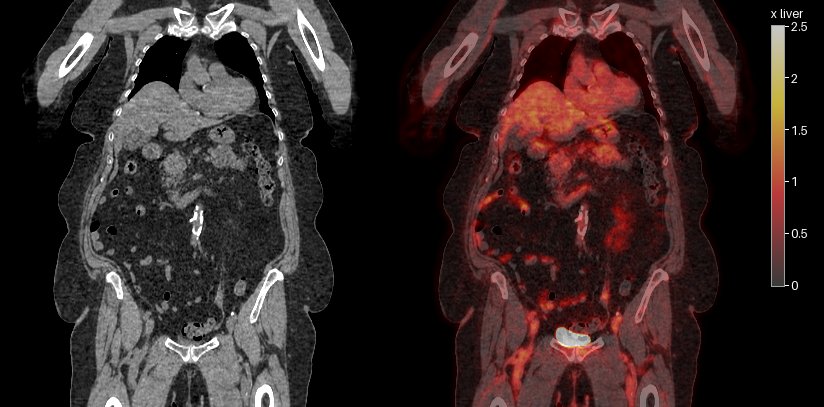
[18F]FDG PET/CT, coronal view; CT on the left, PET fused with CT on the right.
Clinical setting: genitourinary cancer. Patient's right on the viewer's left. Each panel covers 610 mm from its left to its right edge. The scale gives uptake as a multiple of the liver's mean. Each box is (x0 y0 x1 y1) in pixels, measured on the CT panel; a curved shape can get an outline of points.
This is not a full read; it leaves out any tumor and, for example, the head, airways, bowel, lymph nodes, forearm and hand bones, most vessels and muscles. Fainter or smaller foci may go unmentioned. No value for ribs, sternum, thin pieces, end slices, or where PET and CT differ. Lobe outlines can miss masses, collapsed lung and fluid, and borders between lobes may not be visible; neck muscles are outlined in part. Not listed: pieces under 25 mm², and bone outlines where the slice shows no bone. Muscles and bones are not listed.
The plane lies in the middle of the trunk.
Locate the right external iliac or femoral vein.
At (145 319 153 336).
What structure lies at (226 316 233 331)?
Left external iliac or femoral vein.
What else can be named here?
Portal and splenic vein: (179 164 186 170) and (202 157 208 162) and (163 127 169 131)
Pancreas: (208 146 246 172) and (162 154 187 186) and (171 192 178 198); mean uptake 0.7 times the liver's
Aorta: (188 59 207 84) and (191 206 201 242); mean uptake 0.8 times the liver's
Right atrium: (178 73 199 107); mean uptake 0.8 times the liver's
Right ventricle: (196 72 229 116); mean uptake 0.9 times the liver's
Urinary bladder: (178 337 191 345)
Right external iliac artery: (144 312 150 320)
Liver: (114 82 216 156) and (114 164 117 175); mean uptake on this slice 0.9 times the whole liver's mean
Right upper lobe: (141 38 189 71); mean uptake 0.2 times the liver's
Gallbladder: (122 129 149 151); mean uptake 0.3 times the liver's
Right middle lobe: (133 66 180 91); mean uptake 0.3 times the liver's
Pulmonary artery: (209 61 225 72); mean uptake 0.9 times the liver's
Stomach: (208 126 234 145); mean uptake 0.8 times the liver's
Myocardium: (218 76 255 113); mean uptake 0.6 times the liver's
Right lower lobe: (129 92 136 99)
Left ventricle: (228 81 250 106); mean uptake 0.8 times the liver's
Left external iliac artery: (231 312 236 320)
Left upper lobe: outline 227,35 238,35 245,40 252,51 262,81 266,106 271,111 273,118 269,118 260,112 260,100 254,83 245,75 228,68 220,62 216,55 214,50 215,42 225,38; mean uptake 0.2 times the liver's
On PET there is increased uptake at (171 328 205 346), in or next to the urinary bladder (peak over 2.5 x liver, where the scale ends). The bladder's area of uptake on PET is larger than its outline on the CT.